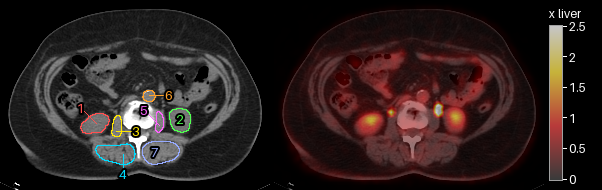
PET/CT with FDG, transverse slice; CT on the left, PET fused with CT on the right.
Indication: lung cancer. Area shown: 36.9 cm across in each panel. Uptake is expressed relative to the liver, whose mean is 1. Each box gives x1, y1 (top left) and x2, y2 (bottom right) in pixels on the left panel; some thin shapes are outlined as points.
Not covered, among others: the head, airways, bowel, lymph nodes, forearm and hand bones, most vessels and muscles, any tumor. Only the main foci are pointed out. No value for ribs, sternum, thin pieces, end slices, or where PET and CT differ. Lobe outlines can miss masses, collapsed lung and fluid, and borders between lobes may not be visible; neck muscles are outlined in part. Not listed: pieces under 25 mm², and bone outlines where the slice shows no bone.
Abdomen.
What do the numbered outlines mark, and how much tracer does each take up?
1: right kidney, about 1.2 x liver
2: left kidney, about 1.2 x liver
3: right psoas muscle
4: right paraspinal muscles, about 0.2 x liver
5: left psoas muscle
6: aorta
7: left paraspinal muscles, about 0.3 x liver
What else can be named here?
IVC: x1=125 y1=96 x2=134 y2=100
Vertebrae (parts of two levels): x1=128 y1=101 x2=151 y2=115 and x1=123 y1=115 x2=152 y2=128 and x1=130 y1=136 x2=145 y2=157
Increased uptake in or close to the left kidney lies at x1=161 y1=104 x2=167 y2=115; peak above the display maximum of 2.5 x liver.